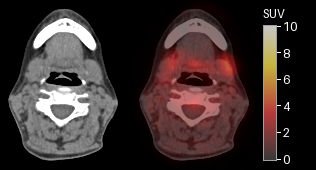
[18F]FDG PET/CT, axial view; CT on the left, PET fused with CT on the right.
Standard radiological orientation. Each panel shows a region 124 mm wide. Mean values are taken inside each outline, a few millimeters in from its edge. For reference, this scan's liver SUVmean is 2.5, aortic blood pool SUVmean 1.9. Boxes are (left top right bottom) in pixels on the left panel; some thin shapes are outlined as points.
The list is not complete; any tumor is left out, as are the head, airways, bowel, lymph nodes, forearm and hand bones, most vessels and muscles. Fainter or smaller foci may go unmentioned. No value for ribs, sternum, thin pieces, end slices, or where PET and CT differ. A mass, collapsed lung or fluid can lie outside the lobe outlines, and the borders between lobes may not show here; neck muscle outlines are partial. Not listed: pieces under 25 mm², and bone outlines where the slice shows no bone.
Level of the middle cervical spine.
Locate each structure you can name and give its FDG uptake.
Structures:
Cervical vertebra: (37 90 86 126)
Focal uptake at the level of the middle of the neck, left of the midline, in front of the spine, at (92 57 101 73): peak SUV 4.5 in this picture.